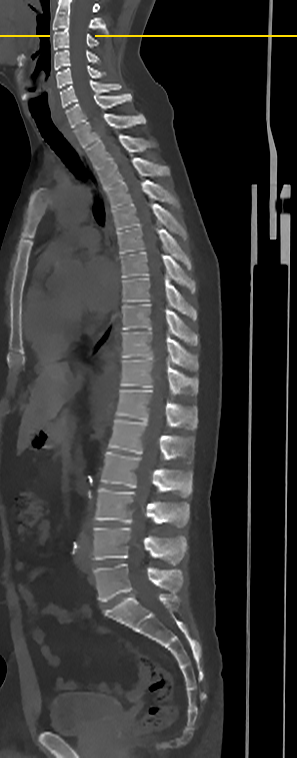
Sagittal CT along the spine; the yellow line, broken over the vertebra, marks the level of the next picture.
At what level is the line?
The line crosses the C3 vertebral body.
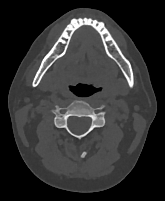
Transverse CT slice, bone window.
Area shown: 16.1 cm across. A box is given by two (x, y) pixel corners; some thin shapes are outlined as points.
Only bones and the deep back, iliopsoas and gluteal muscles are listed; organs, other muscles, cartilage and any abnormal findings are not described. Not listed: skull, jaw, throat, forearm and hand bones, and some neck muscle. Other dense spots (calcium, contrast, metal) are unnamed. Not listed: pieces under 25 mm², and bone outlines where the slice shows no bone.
[{"structure": "C3", "location": "(50, 100)-(109, 140)"}]